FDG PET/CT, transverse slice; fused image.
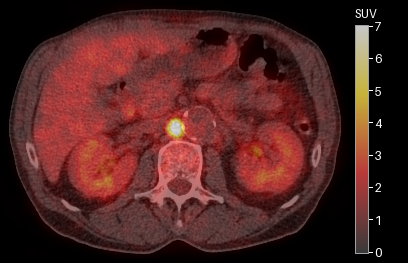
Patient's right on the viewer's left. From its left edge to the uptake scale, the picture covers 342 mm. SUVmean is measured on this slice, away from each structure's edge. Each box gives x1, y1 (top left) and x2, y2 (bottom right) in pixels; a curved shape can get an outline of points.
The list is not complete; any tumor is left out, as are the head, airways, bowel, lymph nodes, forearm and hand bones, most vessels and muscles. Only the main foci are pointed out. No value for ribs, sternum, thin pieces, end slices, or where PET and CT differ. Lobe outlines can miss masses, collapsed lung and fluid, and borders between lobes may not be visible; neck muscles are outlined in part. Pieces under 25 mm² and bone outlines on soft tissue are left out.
Abdomen.
Outlined structures:
- Gallbladder: x1=100 y1=88 x2=113 y2=98
- Left kidney: x1=235 y1=121 x2=304 y2=190; SUVmean 2.5
- Right kidney: x1=69 y1=135 x2=136 y2=195; SUVmean 2.7
- Liver: x1=34 y1=22 x2=196 y2=181; SUVmean 1.9
- Pancreas: x1=138 y1=81 x2=177 y2=117; SUVmean 1.8
- Stomach: x1=132 y1=28 x2=236 y2=83; SUVmean 1.2
- Aorta: x1=181 y1=105 x2=214 y2=137; SUVmean 1.6
- Inferior vena cava: x1=140 y1=118 x2=162 y2=132; SUVmean 1.6
- Left deep back muscles: x1=185 y1=202 x2=259 y2=240; SUVmean 0.7
- Right deep back muscles: x1=95 y1=201 x2=173 y2=241; SUVmean 0.7
- Left psoas: x1=206 y1=150 x2=224 y2=187; SUVmean 0.9
- Right psoas: x1=134 y1=153 x2=151 y2=186; SUVmean 0.9
- Vertebra: outline 172,141 199,145 202,156 200,186 222,201 208,198 203,203 197,197 188,197 178,211 177,202 171,197 152,201 148,195 135,195 157,186 160,181 158,151; SUVmean 2.1
- Right ribs: x1=26 y1=141 x2=37 y2=166 and x1=61 y1=199 x2=77 y2=209
- Left ribs: x1=312 y1=144 x2=319 y2=166 and x1=283 y1=195 x2=297 y2=206
There is increased uptake at x1=167 y1=119 x2=182 y2=137 (peak above SUV 7, the top of the scale).